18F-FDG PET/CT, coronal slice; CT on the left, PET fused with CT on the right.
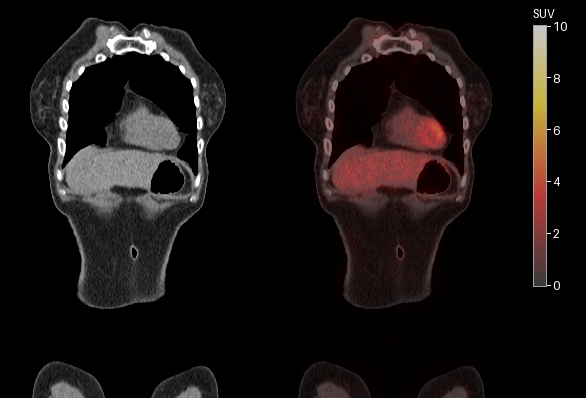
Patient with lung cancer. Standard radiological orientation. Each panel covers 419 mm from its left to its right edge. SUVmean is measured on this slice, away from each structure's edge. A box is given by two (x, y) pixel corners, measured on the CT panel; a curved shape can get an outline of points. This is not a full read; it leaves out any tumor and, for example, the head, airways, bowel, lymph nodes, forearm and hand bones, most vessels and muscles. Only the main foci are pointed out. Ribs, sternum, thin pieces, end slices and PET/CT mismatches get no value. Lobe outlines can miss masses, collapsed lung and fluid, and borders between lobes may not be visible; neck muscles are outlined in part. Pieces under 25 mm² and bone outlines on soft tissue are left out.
The plane lies in the front part of the trunk.
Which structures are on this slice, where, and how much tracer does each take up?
Liver, (65, 145)-(165, 192), SUVmean 2.2. Left lower lobe, (178, 131)-(196, 172), SUVmean 0.3, well below the liver. Right lower lobe, (62, 126)-(104, 164), SUVmean 0.2, well below the liver. The right middle lobe is at (68, 81)-(118, 127), SUVmean 0.2, well below the liver. Left upper lobe, (126, 53)-(196, 132), SUVmean 0.3, well below the liver. Right upper lobe (79, 56)-(126, 100): SUVmean 0.3, well below the liver. The stomach is at (147, 158)-(184, 196), SUVmean 0.6, well below the liver. Myocardium (152, 116)-(181, 149): peak SUV 4.0 in this picture. Left ventricle, (159, 124)-(177, 145), SUVmean 3.3, above the liver. Right ventricle, (121, 105)-(161, 149), SUVmean 1.5, below the liver. Left clavicle: (144, 32)-(148, 37). Sternum at (111, 34)-(145, 53). The right ribs are at (107, 39)-(111, 50) and (95, 54)-(104, 61) and (79, 68)-(83, 74) and (66, 81)-(71, 91) and (62, 99)-(67, 112) and (60, 118)-(66, 129) and (58, 139)-(64, 153). Left ribs at (144, 41)-(154, 52) and (161, 53)-(168, 59) and (180, 66)-(184, 72) and (191, 79)-(195, 87) and (194, 96)-(198, 106) and (197, 118)-(201, 129) and (197, 139)-(202, 151) and (196, 176)-(198, 183).